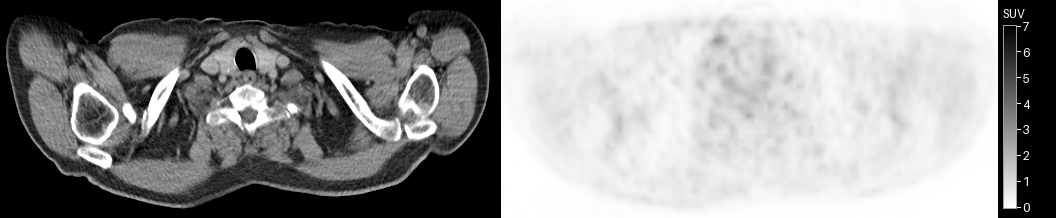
18F-FDG PET/CT, transverse slice; CT on the left, PET in inverted gray scale on the right.
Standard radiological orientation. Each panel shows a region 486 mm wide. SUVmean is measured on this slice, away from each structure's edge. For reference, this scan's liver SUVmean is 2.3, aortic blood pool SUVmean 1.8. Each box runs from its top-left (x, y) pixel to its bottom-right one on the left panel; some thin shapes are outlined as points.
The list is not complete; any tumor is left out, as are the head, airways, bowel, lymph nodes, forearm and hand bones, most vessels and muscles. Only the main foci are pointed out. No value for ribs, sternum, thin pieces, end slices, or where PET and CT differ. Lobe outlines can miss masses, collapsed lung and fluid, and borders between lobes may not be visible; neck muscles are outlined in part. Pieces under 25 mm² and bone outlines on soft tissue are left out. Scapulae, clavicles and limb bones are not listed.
Level of the thoracic inlet.
Outlined structures:
- Left deep back muscles: (257, 124) to (287, 155); SUVmean 0.9
- Right deep back muscles: (214, 125) to (240, 157); SUVmean 0.9
- Vertebrae (parts of two levels): (229, 85) to (263, 107) and (212, 101) to (220, 104) and outline (263, 101) (269, 108) (287, 110) (288, 117) (263, 121) (252, 132) (246, 125) (255, 123) (258, 110) (254, 105) and (206, 107) to (240, 124); SUVmean 1.3
- Left rib: (284, 104) to (297, 112)